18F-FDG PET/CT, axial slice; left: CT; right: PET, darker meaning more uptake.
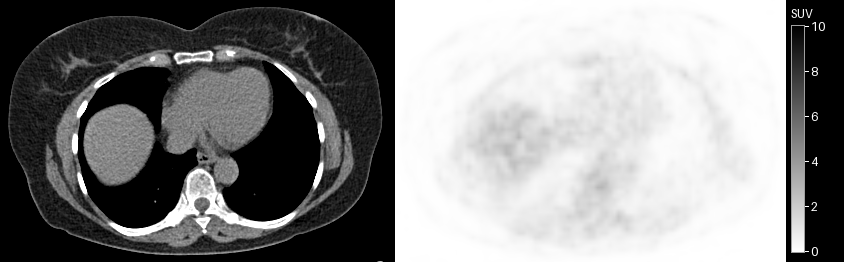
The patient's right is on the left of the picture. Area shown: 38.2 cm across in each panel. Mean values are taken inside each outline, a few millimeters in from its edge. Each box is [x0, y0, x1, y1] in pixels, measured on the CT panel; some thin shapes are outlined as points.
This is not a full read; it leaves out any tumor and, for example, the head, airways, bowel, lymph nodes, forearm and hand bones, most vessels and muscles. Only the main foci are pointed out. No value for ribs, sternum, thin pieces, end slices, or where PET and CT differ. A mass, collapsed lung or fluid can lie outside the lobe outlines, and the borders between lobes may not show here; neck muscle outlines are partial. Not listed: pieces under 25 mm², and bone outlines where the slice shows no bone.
Lower chest and upper abdomen.
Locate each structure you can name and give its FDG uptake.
Liver [84, 106, 152, 182]: SUVmean 1.9. The left lower lobe is at [224, 110, 318, 220], SUVmean 0.4. The right lower lobe is at outline 81,121 86,121 81,138 84,159 96,179 109,187 121,186 137,177 150,159 156,143 173,155 188,150 195,152 197,163 184,175 177,201 166,216 149,225 125,226 99,208 88,193 77,154, SUVmean 0.6. Right middle lobe, [81, 67, 167, 129], SUVmean 0.4. The left upper lobe is at [264, 63, 310, 129], SUVmean 0.3. The myocardium is at outline 242,67 260,70 269,81 269,112 266,122 252,139 241,145 228,146 221,140 232,140 247,132 258,120 264,105 261,78 245,72 230,86 223,111 213,126 213,134 217,137 208,131 205,123 222,86, SUVmean 0.9. The right atrium is at [161, 104, 201, 143], SUVmean 1.2. The left ventricle is at [214, 73, 263, 140], SUVmean 1.0. Right ventricle [176, 70, 235, 123]: SUVmean 1.0. Aorta [214, 158, 238, 185]: SUVmean 1.3. The inferior vena cava is at [168, 135, 193, 152]. The left deep back muscles are at [208, 218, 249, 237], SUVmean 0.9. Right deep back muscles [161, 220, 198, 240]: SUVmean 1.0. The sternum is at [175, 51, 212, 62]. The vertebrae (parts of two levels) are at outline 196,169 209,173 215,186 213,202 230,222 217,213 207,213 210,200 203,196 193,200 197,213 185,214 176,222 188,205 185,193 188,175 and [196, 217, 209, 226], SUVmean 2.0. Right ribs at [94, 73, 113, 88] and [77, 101, 86, 117] and [73, 135, 76, 154] and [77, 173, 86, 194] and outline 182,194 186,203 171,225 144,234 125,234 111,225 143,229 160,223 176,207. The left ribs are at [276, 64, 295, 82] and [307, 93, 315, 106] and [318, 124, 323, 142] and [313, 163, 321, 189] and outline 219,193 226,207 246,220 264,223 294,214 281,225 269,228 234,223 217,203.